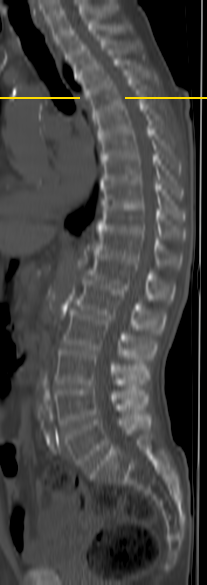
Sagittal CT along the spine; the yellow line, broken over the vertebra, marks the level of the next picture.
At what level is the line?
The slice is at T5.
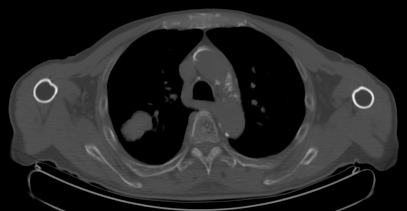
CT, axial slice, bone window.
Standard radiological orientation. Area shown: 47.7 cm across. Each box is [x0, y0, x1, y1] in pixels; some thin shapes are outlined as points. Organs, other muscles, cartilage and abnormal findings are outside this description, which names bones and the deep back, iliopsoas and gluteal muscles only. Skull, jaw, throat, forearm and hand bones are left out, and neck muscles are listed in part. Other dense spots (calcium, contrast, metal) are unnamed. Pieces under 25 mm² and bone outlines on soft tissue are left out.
Anatomy:
T5 vertebra: [191, 112, 218, 143] and [194, 151, 220, 172]
Part of T6: [223, 157, 235, 166] and [178, 161, 191, 169] and [210, 147, 219, 154] and [192, 148, 201, 154]
Left 2nd rib: [242, 21, 255, 27]
Left 3rd rib: [295, 59, 306, 80]
Left 4th rib: [305, 96, 313, 110]
Left 5th rib: [295, 125, 307, 143]
Left 6th rib: outline 223,143 237,155 257,161 269,161 271,167 243,165 228,152
Right 2nd rib: [156, 22, 166, 29]
Right 3rd rib: [103, 52, 118, 79]
Right 4th rib: [99, 95, 106, 115]
Right 5th rib: [104, 128, 115, 149]
Right 6th rib: outline 185,148 186,152 174,168 148,176 138,175 122,160 126,158 137,164 158,166 174,159
Sternum: [187, 13, 220, 27]
Left humerus: [352, 86, 374, 108]
Right humerus: [33, 77, 57, 103]
Left scapula: outline 310,147 316,148 315,156 310,162 300,164 286,177 275,182 264,182 266,179 274,180 282,177 303,158
Right scapula: outline 90,143 95,145 106,161 124,179 130,182 139,182 141,185 135,187 128,184 106,163 90,155 86,150 86,145
Left deep back muscles: [212, 160, 236, 178]
Right deep back muscles: [178, 161, 204, 180]